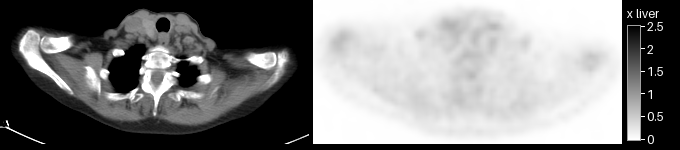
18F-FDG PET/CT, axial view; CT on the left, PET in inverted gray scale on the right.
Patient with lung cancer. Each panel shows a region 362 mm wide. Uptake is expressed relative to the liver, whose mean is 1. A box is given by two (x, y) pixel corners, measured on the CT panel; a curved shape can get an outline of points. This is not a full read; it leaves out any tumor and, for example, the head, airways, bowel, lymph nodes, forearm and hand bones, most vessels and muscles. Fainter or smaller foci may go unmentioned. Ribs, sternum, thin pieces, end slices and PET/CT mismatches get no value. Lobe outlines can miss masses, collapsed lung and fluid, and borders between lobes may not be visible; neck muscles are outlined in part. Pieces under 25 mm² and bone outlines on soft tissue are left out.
Lower neck and top of the chest.
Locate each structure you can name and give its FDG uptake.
| Structure | Location | Uptake |
|---|---|---|
| left upper lobe | (178, 61)-(197, 86) | - |
| right upper lobe | (110, 46)-(143, 92) | - |
| left thyroid lobe | (168, 19)-(178, 36) | - |
| right thyroid lobe | (144, 20)-(154, 38) | - |
| left deep back muscles | (160, 91)-(177, 112) | mean uptake 0.4 times the liver's |
| right deep back muscles | (134, 93)-(151, 113) | mean uptake 0.5 times the liver's |
| left clavicle | (251, 54)-(275, 67) | - |
| right clavicle | (41, 38)-(69, 52) | - |
| right scapula | outline (29, 32) (40, 40) (34, 54) (68, 88) (29, 62) (21, 49) (21, 43) | - |
| vertebrae (parts of four levels) | (154, 47)-(166, 52) and (145, 53)-(170, 68) and outline (147, 70) (151, 71) (148, 83) (154, 88) (161, 84) (166, 73) (175, 81) (159, 96) (155, 114) (154, 97) (142, 86) and (132, 94)-(141, 101) and (171, 94)-(179, 100) | mean uptake 0.5 times the liver's |
| right ribs | (112, 47)-(123, 56) and (143, 54)-(148, 59) and (140, 67)-(143, 73) and (101, 69)-(109, 78) and (107, 88)-(137, 99) | - |
| left ribs | (186, 55)-(204, 63) and (170, 56)-(181, 62) and (170, 71)-(179, 76) and (197, 75)-(210, 83) and (177, 90)-(203, 97) | - |